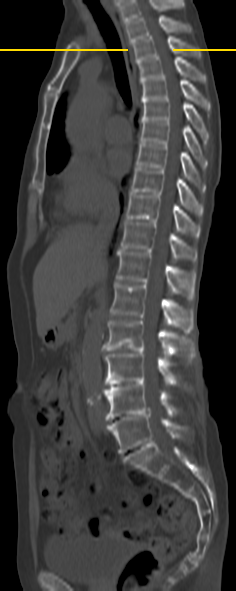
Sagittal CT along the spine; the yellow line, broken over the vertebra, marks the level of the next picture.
The line crosses the T3 vertebral body.
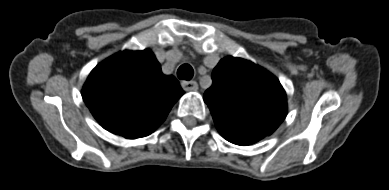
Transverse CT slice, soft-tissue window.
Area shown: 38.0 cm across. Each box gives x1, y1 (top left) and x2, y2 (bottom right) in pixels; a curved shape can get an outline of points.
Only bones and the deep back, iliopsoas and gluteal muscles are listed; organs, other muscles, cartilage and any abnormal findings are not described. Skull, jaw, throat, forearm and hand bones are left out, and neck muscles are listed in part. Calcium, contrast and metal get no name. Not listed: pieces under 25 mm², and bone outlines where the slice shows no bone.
[{"structure": "T3 vertebra", "location": "x1=178 y1=92 x2=205 y2=118 and outline 175,121 179,121 186,130 196,127 206,129 203,134 198,135 192,141 188,160 183,138 173,129"}, {"structure": "part of T4", "location": "x1=209 y1=141 x2=215 y2=149 and x1=160 y1=135 x2=168 y2=141"}, {"structure": "left 1st rib", "location": "x1=232 y1=48 x2=256 y2=63"}, {"structure": "left 2nd rib", "location": "x1=280 y1=76 x2=293 y2=93"}, {"structure": "left 3rd rib", "location": "x1=286 y1=110 x2=295 y2=124"}, {"structure": "left 4th rib", "location": "outline 211,131 239,147 251,147 272,139 274,143 268,149 251,155 232,152 220,149"}, {"structure": "right 1st rib", "location": "x1=123 y1=37 x2=144 y2=49"}, {"structure": "right 2nd rib", "location": "x1=80 y1=60 x2=96 y2=78"}, {"structure": "right 3rd rib", "location": "x1=74 y1=88 x2=81 y2=107"}, {"structure": "right 4th rib", "location": "outline 86,119 129,141 159,133 153,142 120,146 98,135"}, {"structure": "sternum", "location": "x1=161 y1=19 x2=214 y2=40"}, {"structure": "left clavicle", "location": "x1=202 y1=38 x2=217 y2=51"}, {"structure": "right clavicle", "location": "x1=158 y1=32 x2=173 y2=43"}, {"structure": "left scapula", "location": "outline 328,91 338,95 339,104 321,119 312,149 314,158 305,163 308,141 294,139 282,146 261,172 261,164 288,136 304,130 314,106"}, {"structure": "right scapula", "location": "outline 46,96 60,98 61,115 66,126 82,142 98,150 108,160 108,165 91,151 85,152 78,159 72,155 77,147 76,140 65,128 58,108 47,102"}, {"structure": "left deep back muscles", "location": "x1=194 y1=139 x2=218 y2=158"}, {"structure": "right deep back muscles", "location": "x1=154 y1=136 x2=184 y2=155"}]